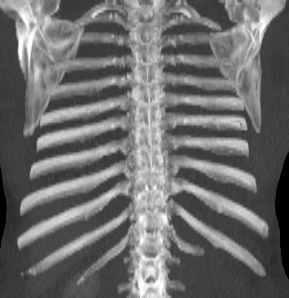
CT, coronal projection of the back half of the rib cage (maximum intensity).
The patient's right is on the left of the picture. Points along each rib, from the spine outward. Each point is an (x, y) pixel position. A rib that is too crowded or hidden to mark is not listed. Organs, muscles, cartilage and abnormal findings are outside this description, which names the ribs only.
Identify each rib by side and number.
Right rib 1: (115, 6) (95, 10)
Right rib 2: (116, 19) (96, 19)
Right rib 3: (116, 39) (95, 38)
Right rib 4: (116, 62) (96, 63) (75, 64)
Right rib 5: (117, 80) (96, 86) (75, 89)
Right rib 6: (117, 102) (96, 108) (76, 112)
Right rib 7: (117, 121) (97, 129) (76, 135)
Right rib 8: (118, 145) (97, 153) (77, 160)
Right rib 9: (119, 168) (99, 177) (79, 185)
Right rib 10: (120, 188) (100, 202) (80, 212)
Right rib 11: (121, 217) (100, 232) (79, 242)
Right rib 12: (120, 245) (99, 263) (78, 281)
Left rib 1: (174, 9) (194, 12)
Left rib 2: (174, 21) (195, 22) (216, 27)
Left rib 3: (174, 41) (195, 38)
Left rib 4: (175, 59) (196, 61) (215, 63)
Left rib 5: (175, 79) (196, 82) (217, 83)
Left rib 6: (176, 98) (196, 99) (217, 102)
Left rib 7: (176, 118) (197, 120) (217, 122)
Left rib 8: (176, 141) (197, 142) (218, 146)
Left rib 9: (177, 162) (198, 165) (220, 172)
Left rib 10: (178, 185) (200, 192) (221, 203)
Left rib 11: (180, 210) (200, 226) (220, 239)
Left rib 12: (179, 241) (199, 250)